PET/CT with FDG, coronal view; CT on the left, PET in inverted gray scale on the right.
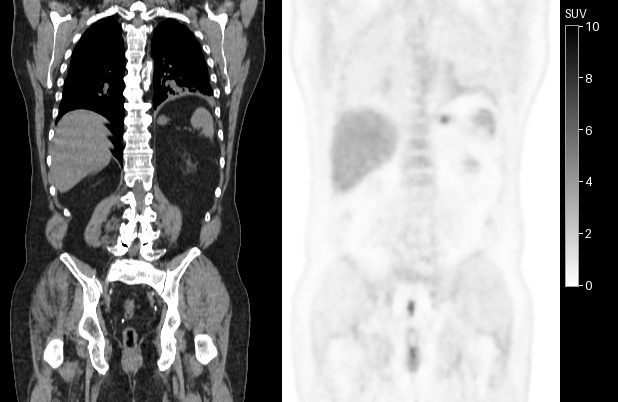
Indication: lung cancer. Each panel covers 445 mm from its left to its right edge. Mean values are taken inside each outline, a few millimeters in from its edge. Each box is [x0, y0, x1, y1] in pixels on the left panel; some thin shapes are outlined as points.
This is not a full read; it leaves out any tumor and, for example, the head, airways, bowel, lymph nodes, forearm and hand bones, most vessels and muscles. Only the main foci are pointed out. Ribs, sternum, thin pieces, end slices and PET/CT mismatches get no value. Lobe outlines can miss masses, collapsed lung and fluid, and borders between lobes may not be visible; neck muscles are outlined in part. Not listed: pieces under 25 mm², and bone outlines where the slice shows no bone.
The plane lies in the back part of the trunk.
[{"structure": "liver", "location": "[49, 111, 109, 192]", "uptake": "mean SUV 2.7"}, {"structure": "lower lobe of the left lung", "location": "[151, 37, 211, 108]", "uptake": "mean SUV 1.1"}, {"structure": "lower lobe of the right lung", "location": "[56, 54, 123, 162]", "uptake": "mean SUV 0.8"}, {"structure": "upper lobe of the left lung", "location": "[154, 19, 201, 53]", "uptake": "mean SUV 0.8"}, {"structure": "upper lobe of the right lung", "location": "[70, 16, 123, 66]", "uptake": "mean SUV 0.8"}, {"structure": "spleen", "location": "[190, 107, 213, 141]", "uptake": "mean SUV 2.3"}, {"structure": "stomach with its contents", "location": "[157, 118, 166, 124]"}, {"structure": "aorta", "location": "[143, 63, 150, 78]"}, {"structure": "portal or splenic vein", "location": "[188, 128, 190, 131]"}, {"structure": "left paraspinal muscles", "location": "[143, 0, 159, 8]", "uptake": "mean SUV 1.2"}, {"structure": "right paraspinal muscles", "location": "[116, 0, 133, 8] and [106, 228, 112, 236]", "uptake": "mean SUV 1.3"}, {"structure": "left gluteus maximus", "location": "[221, 335, 223, 340]"}, {"structure": "left gluteus medius", "location": "[184, 256, 226, 334]", "uptake": "mean SUV 0.9"}, {"structure": "right gluteus medius", "location": "[34, 258, 68, 336]", "uptake": "mean SUV 0.6"}, {"structure": "left gluteus minimus", "location": "[184, 314, 189, 320]"}, {"structure": "right gluteus minimus", "location": "[70, 286, 81, 324]", "uptake": "mean SUV 0.9"}, {"structure": "left psoas muscle", "location": "[157, 197, 167, 213]"}, {"structure": "left iliopsoas muscle", "location": "[170, 258, 178, 266]"}, {"structure": "right iliacus muscle", "location": "[78, 263, 91, 275]"}, {"structure": "left pelvic bone", "location": "outline 192,248 197,248 199,254 187,265 178,279 176,311 179,324 173,332 175,341 173,359 168,368 160,369 157,364 162,354 160,334 168,310 168,305 162,297 165,279 168,270 170,272 176,269", "uptake": "mean SUV 1.1"}, {"structure": "right pelvic bone", "location": "outline 63,253 72,260 76,268 84,276 90,279 92,277 97,288 98,297 95,304 95,317 103,337 102,355 107,367 104,373 99,373 94,368 88,350 88,341 78,333 80,319 84,310 84,293 79,281 69,271 65,263 61,261 60,255", "uptake": "mean SUV 1.1"}, {"structure": "sacrum", "location": "[107, 260, 165, 292]", "uptake": "mean SUV 1.4"}, {"structure": "left femur", "location": "[194, 334, 215, 364]", "uptake": "mean SUV 0.3"}, {"structure": "right femur", "location": "[44, 339, 62, 368]", "uptake": "mean SUV 0.2"}, {"structure": "left scapula", "location": "outline 206,7 212,14 219,14 220,12 225,12 226,14 222,50 228,79 228,92 225,90 227,77 224,73 224,60 221,50 221,28 217,22 208,18", "uptake": "mean SUV 0.7"}, {"structure": "right scapula", "location": "outline 51,11 57,12 60,16 69,14 70,17 68,20 60,22 56,28 53,59 48,72 50,81 50,87 48,87 48,70 54,45 54,26 51,20", "uptake": "mean SUV 0.6"}, {"structure": "vertebrae (parts of 17 levels)", "location": "[130, 2, 145, 11] and [115, 7, 133, 20] and [141, 9, 159, 20] and [126, 26, 145, 39] and [126, 40, 145, 53] and [126, 54, 142, 66] and [126, 67, 139, 78] and [124, 79, 140, 92] and [124, 93, 144, 106] and [125, 107, 149, 120] and [124, 121, 150, 136] and [124, 137, 150, 152] and [124, 154, 153, 171] and [124, 172, 151, 190] and [121, 191, 134, 217] and [145, 193, 151, 203] and [123, 207, 155, 234] and outline 121,223 123,223 123,232 125,235 132,235 133,233 136,233 135,236 129,240 128,245 123,243 121,239 121,233 119,231 and [138, 225, 159, 243] and [107, 237, 126, 255] and [140, 242, 164, 259] and [123, 260, 137, 262]", "uptake": "mean SUV 1.5"}, {"structure": "right ribs", "location": "outline 111,7 114,7 114,13 97,18 93,22 87,24 88,19 92,16 108,11 and [122, 23, 125, 29] and [73, 33, 79, 43] and [65, 51, 70, 59] and [60, 65, 65, 73] and [57, 79, 62, 87] and [55, 93, 60, 101] and [52, 109, 56, 118] and [49, 130, 52, 139] and [47, 156, 50, 166] and [50, 188, 53, 194] and [63, 209, 68, 215]"}, {"structure": "left ribs", "location": "[159, 9, 188, 22] and [148, 26, 151, 31] and [195, 32, 201, 39] and [203, 46, 209, 53] and [207, 60, 212, 67] and [211, 75, 215, 82] and [214, 90, 218, 97] and [215, 109, 219, 117] and [218, 130, 222, 139] and [220, 158, 223, 168] and [215, 188, 219, 196] and [205, 212, 209, 220]"}]
There is increased uptake outside the named organs at [128, 349, 132, 357] and [126, 302, 130, 310] (brightest of these: SUV up to 5.3 here).